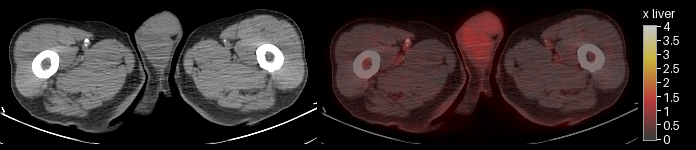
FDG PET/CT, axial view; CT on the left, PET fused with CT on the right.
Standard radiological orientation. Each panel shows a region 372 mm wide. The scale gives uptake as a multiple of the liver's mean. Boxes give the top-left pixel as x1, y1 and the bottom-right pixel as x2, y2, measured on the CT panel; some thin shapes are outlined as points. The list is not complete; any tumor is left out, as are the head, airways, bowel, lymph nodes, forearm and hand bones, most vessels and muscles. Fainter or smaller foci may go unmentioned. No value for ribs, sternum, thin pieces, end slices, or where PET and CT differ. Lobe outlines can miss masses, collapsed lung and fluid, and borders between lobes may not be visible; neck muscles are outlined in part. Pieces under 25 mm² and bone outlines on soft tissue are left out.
Upper thighs.
| Structure | Location | Uptake |
|---|---|---|
| right gluteus maximus | x1=53 y1=98 x2=68 y2=109 | - |
| left femur | x1=256 y1=43 x2=283 y2=72 | mean uptake 0.2 times the liver's |
| right femur | x1=32 y1=50 x2=59 y2=78 | mean uptake 0.3 times the liver's |